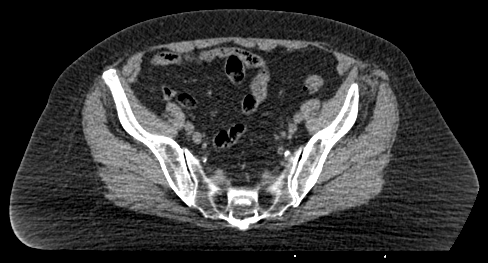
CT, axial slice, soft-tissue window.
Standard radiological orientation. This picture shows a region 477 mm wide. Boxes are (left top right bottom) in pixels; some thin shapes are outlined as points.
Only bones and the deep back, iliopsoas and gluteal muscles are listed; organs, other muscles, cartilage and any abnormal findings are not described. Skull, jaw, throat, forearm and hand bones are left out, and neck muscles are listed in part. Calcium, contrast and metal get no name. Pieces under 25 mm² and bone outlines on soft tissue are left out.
Pelvis.
Left ilium: outline 353,84 357,84 354,122 332,144 317,179 296,205 292,180 302,150 313,135 335,119. The right ilium is at outline 110,69 115,70 127,105 138,123 148,132 171,138 183,150 184,165 192,183 189,202 184,202 170,186 152,149 122,125 112,90 102,77 102,73. The sacrum is at outline 185,152 194,156 203,174 217,187 211,199 219,212 227,208 229,189 252,190 257,193 258,208 268,210 276,199 270,186 287,169 290,158 298,153 289,180 294,205 287,206 280,216 261,217 244,229 221,217 205,217 192,203 195,180. Left gluteus maximus: (293 160 385 220). Right gluteus maximus: outline 101,169 129,173 151,184 167,197 189,207 201,222 185,222 140,203 113,196 102,183. Left gluteus medius: outline 382,86 388,87 394,100 395,123 391,139 381,151 324,177 332,156 369,125. Right gluteus medius at outline 90,103 97,104 108,132 158,164 163,173 161,182 147,179 134,169 105,165 96,159 85,139 82,123 85,107. The left gluteus minimus is at outline 366,84 377,87 368,122 357,135 344,140 355,128 359,90. The right gluteus minimus is at outline 102,87 111,96 115,114 123,128 143,148 122,139 108,125 101,100. Left iliopsoas: (301 72 355 132). Right iliopsoas at (127 92 183 135).